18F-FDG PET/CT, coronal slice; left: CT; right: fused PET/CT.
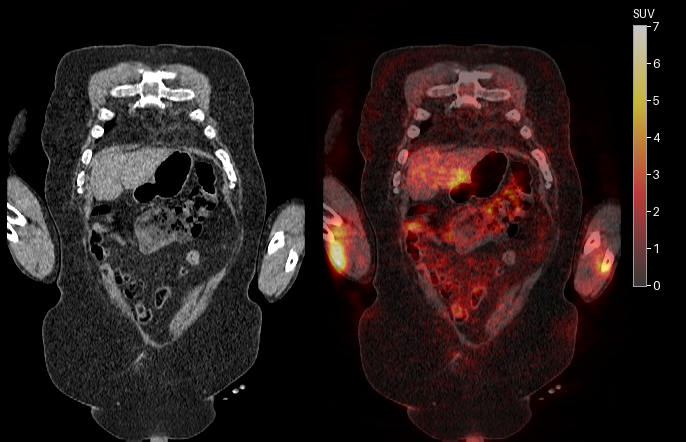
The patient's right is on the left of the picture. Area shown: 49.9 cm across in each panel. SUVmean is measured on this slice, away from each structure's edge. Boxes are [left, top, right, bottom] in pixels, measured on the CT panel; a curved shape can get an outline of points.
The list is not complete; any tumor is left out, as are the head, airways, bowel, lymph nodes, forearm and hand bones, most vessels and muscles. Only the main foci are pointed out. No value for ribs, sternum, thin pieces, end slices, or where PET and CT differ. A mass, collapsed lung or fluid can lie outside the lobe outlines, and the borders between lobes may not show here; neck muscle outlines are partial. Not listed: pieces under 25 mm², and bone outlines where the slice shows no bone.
The plane lies in the front part of the trunk.
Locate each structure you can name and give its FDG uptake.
[{"structure": "liver", "location": "[90, 148, 172, 199]", "uptake": "SUVmean about 2.2 outside the focus"}, {"structure": "right middle lobe", "location": "[105, 122, 112, 132]"}, {"structure": "stomach", "location": "[132, 150, 193, 201]", "uptake": "SUVmean about 0.7; in or next to it: peak SUV 5.2 in this picture"}, {"structure": "sternum", "location": "[139, 71, 162, 106]"}, {"structure": "right ribs", "location": "[92, 125, 99, 138] and [82, 150, 90, 162]"}, {"structure": "left ribs", "location": "[193, 110, 203, 119] and [204, 127, 213, 138] and [216, 150, 228, 160]"}]
Increased uptake in or next to an elbow, forearm or hand covers [13, 230, 29, 271] (peak over SUV 7, where the scale ends). A focus of increased uptake lies in or next to an elbow, forearm or hand, at [282, 262, 292, 271]; peak SUV 4.9 in this picture. A focus of increased uptake lies in the liver, at [141, 169, 146, 175]; peak SUV 4.7 in this picture.
There is also increased uptake at [172, 208, 174, 211] (peak SUV 4.2 in this picture), outside the named organs.